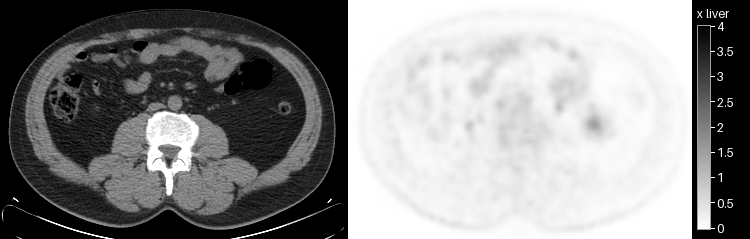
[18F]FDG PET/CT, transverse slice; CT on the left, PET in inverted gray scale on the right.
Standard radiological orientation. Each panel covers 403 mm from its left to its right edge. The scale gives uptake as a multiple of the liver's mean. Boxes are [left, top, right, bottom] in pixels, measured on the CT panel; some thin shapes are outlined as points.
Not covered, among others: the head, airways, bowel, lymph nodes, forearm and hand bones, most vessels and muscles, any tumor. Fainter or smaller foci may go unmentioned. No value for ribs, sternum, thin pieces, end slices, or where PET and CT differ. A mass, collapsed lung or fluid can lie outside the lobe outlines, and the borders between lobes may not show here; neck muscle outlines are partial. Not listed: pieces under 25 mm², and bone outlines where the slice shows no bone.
Abdomen.
Structures:
- Aorta: [168, 95, 182, 110]
- IVC: [149, 103, 163, 110]
- Left paraspinal muscles: [176, 166, 230, 211]; about 0.2 x liver
- Right paraspinal muscles: [108, 166, 162, 208]; about 0.3 x liver
- Left psoas muscle: [197, 118, 226, 156]; about 0.3 x liver
- Right psoas muscle: [114, 115, 145, 155]; about 0.3 x liver
- Vertebrae (parts of two levels): [147, 112, 195, 170] and outline 158,159 167,170 171,170 173,164 178,160 184,167 171,175 172,185 169,194 164,173 152,168